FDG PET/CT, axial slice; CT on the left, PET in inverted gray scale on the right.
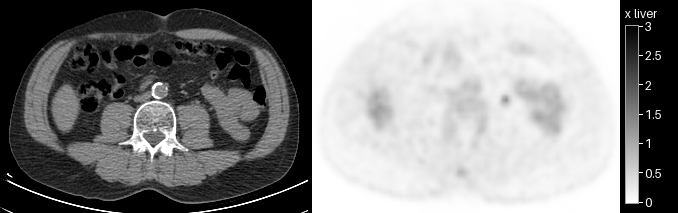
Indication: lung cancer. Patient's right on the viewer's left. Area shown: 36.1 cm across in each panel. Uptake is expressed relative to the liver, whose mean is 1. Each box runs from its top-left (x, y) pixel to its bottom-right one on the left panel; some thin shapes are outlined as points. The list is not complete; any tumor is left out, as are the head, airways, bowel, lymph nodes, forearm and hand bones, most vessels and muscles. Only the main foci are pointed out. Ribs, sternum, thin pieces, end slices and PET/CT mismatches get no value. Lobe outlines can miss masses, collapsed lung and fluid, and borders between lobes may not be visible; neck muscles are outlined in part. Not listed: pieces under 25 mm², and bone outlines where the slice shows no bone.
Abdomen.
Liver, (52, 84) to (79, 130), mean uptake on this slice 0.9 times the whole liver's mean. The aorta is at (152, 83) to (167, 97). Inferior vena cava: (143, 93) to (149, 98). Left deep back muscles (156, 154) to (204, 185): mean uptake 0.3 times the liver's. The right deep back muscles are at (97, 149) to (147, 183), mean uptake 0.3 times the liver's. Left psoas (178, 105) to (207, 147): mean uptake 0.2 times the liver's. The right psoas is at (102, 104) to (131, 140), mean uptake 0.3 times the liver's. The vertebra is at (120, 101) to (186, 160), mean uptake 0.5 times the liver's.